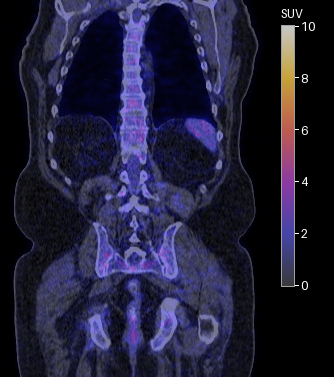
PET/CT with FDG, coronal slice; fused image.
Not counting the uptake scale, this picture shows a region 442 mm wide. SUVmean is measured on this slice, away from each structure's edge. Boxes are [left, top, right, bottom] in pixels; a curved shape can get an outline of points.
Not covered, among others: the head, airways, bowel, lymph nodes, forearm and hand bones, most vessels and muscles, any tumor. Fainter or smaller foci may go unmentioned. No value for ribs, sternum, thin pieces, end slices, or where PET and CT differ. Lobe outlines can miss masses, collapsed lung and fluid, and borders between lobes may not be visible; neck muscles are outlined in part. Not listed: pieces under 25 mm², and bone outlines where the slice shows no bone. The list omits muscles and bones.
The plane lies in the back part of the trunk.
| Structure | Location | Uptake |
|---|---|---|
| left lower lobe | [145, 9, 215, 127] | SUVmean 0.5 |
| right lower lobe | [59, 26, 121, 128] | SUVmean 0.5 |
| left upper lobe | outline 161,6 171,6 176,9 180,13 185,27 182,23 177,22 170,14 168,14 166,10 159,8 | - |
| right upper lobe | [80, 13, 117, 50] | SUVmean 0.6 |
| spleen | [185, 120, 215, 149] | SUVmean 2.3 |
| aorta | [144, 53, 152, 70] | - |